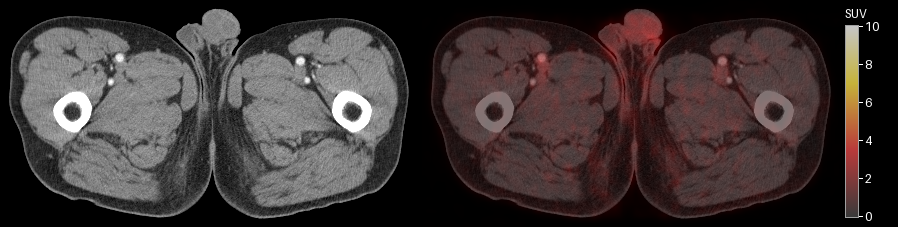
18F-FDG PET/CT, axial slice; left: CT; right: fused PET/CT.
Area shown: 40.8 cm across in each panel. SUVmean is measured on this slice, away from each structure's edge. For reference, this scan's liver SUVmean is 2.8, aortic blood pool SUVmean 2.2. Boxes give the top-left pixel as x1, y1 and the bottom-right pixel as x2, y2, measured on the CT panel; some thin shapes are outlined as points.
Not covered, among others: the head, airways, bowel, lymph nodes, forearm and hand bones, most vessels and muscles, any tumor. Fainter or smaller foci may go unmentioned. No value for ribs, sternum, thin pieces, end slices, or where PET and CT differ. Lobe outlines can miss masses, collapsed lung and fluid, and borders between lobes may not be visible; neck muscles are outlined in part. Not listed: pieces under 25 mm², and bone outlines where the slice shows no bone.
Upper thighs.
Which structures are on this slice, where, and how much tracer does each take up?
Left gluteus maximus x1=267 y1=142 x2=366 y2=199: mean SUV 0.5. The right gluteus maximus is at x1=65 y1=143 x2=152 y2=196, mean SUV 0.6. Left femur, x1=332 y1=90 x2=371 y2=132, mean SUV 0.5. The right femur is at x1=53 y1=91 x2=91 y2=132, mean SUV 0.5.